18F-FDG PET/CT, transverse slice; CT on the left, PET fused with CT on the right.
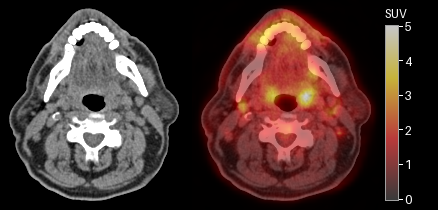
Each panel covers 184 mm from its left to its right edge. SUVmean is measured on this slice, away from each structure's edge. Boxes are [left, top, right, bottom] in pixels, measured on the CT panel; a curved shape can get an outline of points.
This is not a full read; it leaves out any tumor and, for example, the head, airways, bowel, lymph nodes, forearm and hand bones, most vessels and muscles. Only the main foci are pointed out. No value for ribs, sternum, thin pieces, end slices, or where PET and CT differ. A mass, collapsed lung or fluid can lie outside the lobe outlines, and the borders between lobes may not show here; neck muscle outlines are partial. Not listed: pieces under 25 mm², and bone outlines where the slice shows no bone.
Level of the upper cervical spine.
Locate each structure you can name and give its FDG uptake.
Cervical vertebrae (parts of two levels) [92, 113, 102, 117] and [68, 118, 121, 161]: mean SUV 1.4.
A focus of increased uptake lies at the level of the upper neck, left of the midline, in front of the spine, at [105, 86, 123, 105]; peak above the display maximum of SUV 5. A focus of increased uptake lies at the level of the upper neck, right of the midline, in front of the spine, at [74, 87, 85, 101]; SUV up to 3.7 here. Focal uptake at the level of the upper neck, over 4 cm in front of the spine, at [61, 23, 88, 46]: SUV up to 3.6 here. Focal uptake at the level of the upper neck, over 4 cm in front of the spine, near the midline, at [96, 30, 113, 47]: SUV up to 3.1 here. There is a focus of increased uptake at the level of the upper neck, left of the midline, in front of the spine (SUV up to 3.1 here), at [117, 70, 123, 77].